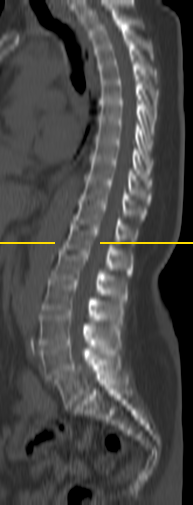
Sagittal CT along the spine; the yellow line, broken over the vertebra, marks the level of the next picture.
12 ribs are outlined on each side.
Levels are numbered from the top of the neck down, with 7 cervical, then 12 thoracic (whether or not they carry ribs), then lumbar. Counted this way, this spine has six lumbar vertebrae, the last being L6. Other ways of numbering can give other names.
The line crosses the L1 vertebral body.
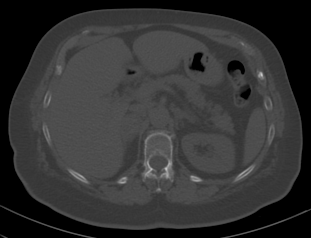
CT, axial slice, bone window.
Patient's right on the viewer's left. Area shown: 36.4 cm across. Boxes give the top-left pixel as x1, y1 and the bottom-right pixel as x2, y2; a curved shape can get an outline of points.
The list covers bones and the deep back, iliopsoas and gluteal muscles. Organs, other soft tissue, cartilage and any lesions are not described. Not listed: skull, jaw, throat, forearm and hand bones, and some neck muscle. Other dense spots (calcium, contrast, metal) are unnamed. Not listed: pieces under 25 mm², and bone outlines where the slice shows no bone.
Part of T12 at x1=147 y1=172 x2=168 y2=178. L1 vertebra at x1=141 y1=132 x2=173 y2=181. Left 9th rib at x1=264 y1=97 x2=272 y2=109. The left 10th rib is at x1=268 y1=125 x2=274 y2=143. The left 11th rib is at x1=234 y1=165 x2=254 y2=181. The left 12th rib is at x1=189 y1=176 x2=202 y2=181. The right 9th rib is at x1=43 y1=92 x2=50 y2=107. The right 10th rib is at x1=43 y1=124 x2=50 y2=144. Right 11th rib: x1=68 y1=168 x2=87 y2=183. Right 12th rib: x1=117 y1=177 x2=128 y2=183. The left deep back muscles are at x1=164 y1=177 x2=210 y2=202. Right deep back muscles at x1=104 y1=180 x2=152 y2=202.